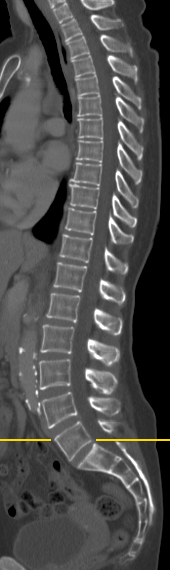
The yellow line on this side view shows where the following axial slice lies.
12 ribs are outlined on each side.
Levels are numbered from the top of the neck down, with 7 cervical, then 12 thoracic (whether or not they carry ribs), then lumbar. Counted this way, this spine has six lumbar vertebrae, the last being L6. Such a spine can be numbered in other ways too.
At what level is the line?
Level: L6.
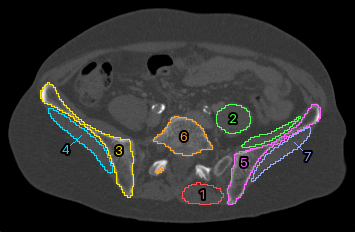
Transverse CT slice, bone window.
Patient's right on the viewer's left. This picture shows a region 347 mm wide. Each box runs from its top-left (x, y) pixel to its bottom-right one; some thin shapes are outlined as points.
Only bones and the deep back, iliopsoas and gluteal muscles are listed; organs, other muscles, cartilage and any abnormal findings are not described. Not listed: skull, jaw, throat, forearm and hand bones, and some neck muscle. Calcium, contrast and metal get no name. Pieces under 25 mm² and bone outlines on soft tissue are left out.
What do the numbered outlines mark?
1: left deep back muscles
2: left psoas and iliacus
3: right ilium
4: right gluteus medius
5: left ilium
6: L6 vertebra
7: left gluteus medius
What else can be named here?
Sacrum: (213, 154) to (232, 175) and (196, 165) to (210, 177) and (153, 161) to (164, 167)
Right deep back muscles: (137, 176) to (172, 198)
Right psoas: (110, 96) to (147, 127)
Right iliacus: outline (67, 102) (87, 116) (112, 125) (120, 133) (117, 135) (91, 126) (79, 118) (68, 107)